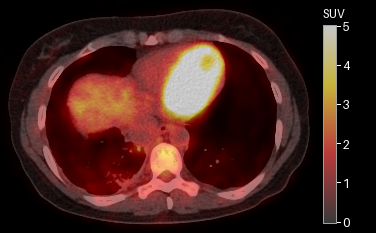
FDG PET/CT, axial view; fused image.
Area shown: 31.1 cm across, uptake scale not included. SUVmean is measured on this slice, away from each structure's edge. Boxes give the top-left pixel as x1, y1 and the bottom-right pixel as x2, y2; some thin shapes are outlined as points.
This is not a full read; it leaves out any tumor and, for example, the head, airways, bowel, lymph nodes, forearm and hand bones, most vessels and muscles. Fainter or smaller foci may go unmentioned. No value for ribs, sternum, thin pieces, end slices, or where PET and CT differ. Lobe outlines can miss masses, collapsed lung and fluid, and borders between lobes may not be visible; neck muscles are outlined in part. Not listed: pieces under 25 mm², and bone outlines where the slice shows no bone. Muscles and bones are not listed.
Level of the lung bases and upper abdomen.
| Structure | Location | Uptake |
|---|---|---|
| liver | x1=69 y1=75 x2=129 y2=128 | SUVmean 2.5 |
| left lower lobe | x1=184 y1=76 x2=275 y2=188 | SUVmean 0.5 |
| right lower lobe | x1=46 y1=101 x2=144 y2=193 | SUVmean 0.8 |
| right middle lobe | outline 104,47 134,50 125,74 100,71 79,74 69,86 65,100 51,115 47,114 53,87 62,72 | SUVmean 0.5 |
| left upper lobe | x1=216 y1=43 x2=265 y2=89 | SUVmean 0.6 |
| myocardium | outline 199,46 212,46 222,53 225,60 222,88 197,114 173,114 164,105 164,90 176,69 | above SUV 5, the top of the scale |
| right atrium | x1=138 y1=98 x2=151 y2=112 | - |
| left ventricle | x1=173 y1=52 x2=218 y2=108 | above SUV 5, the top of the scale |
| right ventricle | x1=133 y1=44 x2=198 y2=99 | SUVmean 1.7 |
| aorta | x1=169 y1=126 x2=189 y2=148 | SUVmean 1.4 |
| inferior vena cava | x1=130 y1=116 x2=155 y2=135 | SUVmean 1.5 |